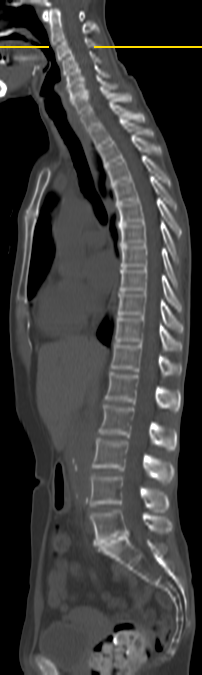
The yellow line on this side view shows where the following axial slice lies.
The line crosses the C3 vertebral body.
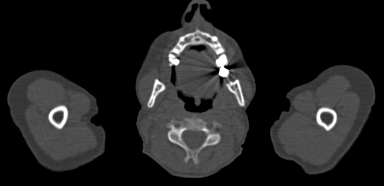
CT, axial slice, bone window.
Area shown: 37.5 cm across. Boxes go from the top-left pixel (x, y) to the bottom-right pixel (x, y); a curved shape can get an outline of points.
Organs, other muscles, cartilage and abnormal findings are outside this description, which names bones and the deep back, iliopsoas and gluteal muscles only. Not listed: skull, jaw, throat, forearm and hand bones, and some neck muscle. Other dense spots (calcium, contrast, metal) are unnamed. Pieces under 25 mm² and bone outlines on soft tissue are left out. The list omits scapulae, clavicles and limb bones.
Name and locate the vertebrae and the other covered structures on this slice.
C3 vertebra: (166, 119) to (220, 164)